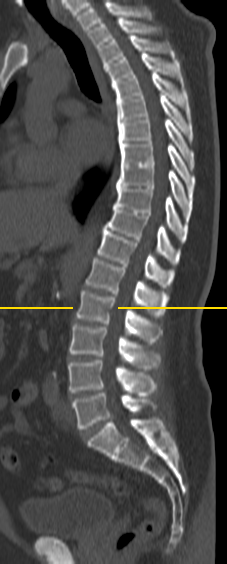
The yellow line on this side view shows where the following axial slice lies.
The line runs through the body of L2.
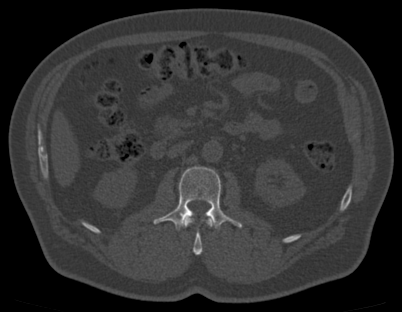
CT, axial slice, bone window.
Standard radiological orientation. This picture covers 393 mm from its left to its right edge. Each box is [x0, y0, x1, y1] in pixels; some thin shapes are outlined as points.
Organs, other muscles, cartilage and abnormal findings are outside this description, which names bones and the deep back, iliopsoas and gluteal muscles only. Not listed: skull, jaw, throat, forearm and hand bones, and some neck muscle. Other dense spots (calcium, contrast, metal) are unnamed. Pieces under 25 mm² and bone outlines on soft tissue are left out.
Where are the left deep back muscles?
At [205, 225, 276, 279].
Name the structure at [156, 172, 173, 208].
Right psoas.
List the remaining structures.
Right deep back muscles: [111, 225, 190, 277]
Left psoas: [225, 174, 239, 210]
Left 11th rib: [340, 185, 352, 210]
Right 12th rib: [82, 220, 99, 231]
L2 vertebra: outline 194,166 204,166 218,174 219,208 223,214 241,223 241,227 223,221 217,228 212,218 205,214 211,203 198,197 185,205 193,214 185,216 178,228 170,219 154,222 179,205 180,178 186,169
Right 11th rib: [39, 139, 47, 176]
Left 12th rib: [283, 234, 301, 242]
Part of L1: [192, 232, 201, 254] and [185, 217, 191, 225]